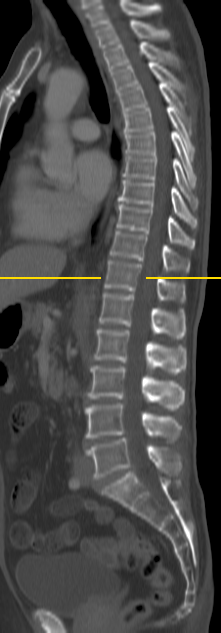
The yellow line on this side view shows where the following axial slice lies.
The line runs through the body of T12.
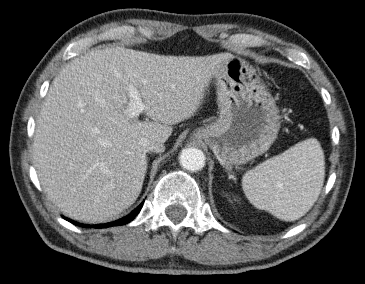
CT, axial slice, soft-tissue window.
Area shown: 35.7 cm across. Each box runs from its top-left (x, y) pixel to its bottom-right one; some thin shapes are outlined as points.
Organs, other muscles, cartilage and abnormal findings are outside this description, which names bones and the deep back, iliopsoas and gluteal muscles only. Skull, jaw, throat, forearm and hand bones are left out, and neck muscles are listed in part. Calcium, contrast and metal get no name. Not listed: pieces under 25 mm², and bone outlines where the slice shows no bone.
Labeled structures:
- T12: (145, 171) to (209, 233)
- Left rib 7: (294, 53) to (309, 67)
- Left rib 8: (322, 89) to (329, 102)
- Left rib 9: (333, 128) to (338, 142)
- Left rib 10: (325, 174) to (335, 193)
- Left rib 11: (282, 225) to (304, 238)
- Left rib 12: (202, 204) to (226, 231)
- Right rib 7: (63, 44) to (75, 58)
- Right rib 8: (40, 82) to (47, 96)
- Right rib 9: (28, 119) to (33, 136)
- Right rib 10: (31, 168) to (41, 190)
- Right rib 11: (59, 219) to (79, 232)
- Right rib 12: (130, 201) to (152, 224)
- Left paraspinal muscles: (180, 234) to (263, 261)
- Right paraspinal muscles: (93, 228) to (169, 256)